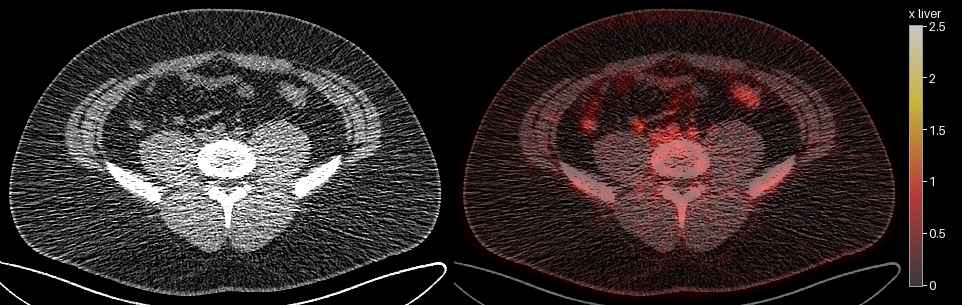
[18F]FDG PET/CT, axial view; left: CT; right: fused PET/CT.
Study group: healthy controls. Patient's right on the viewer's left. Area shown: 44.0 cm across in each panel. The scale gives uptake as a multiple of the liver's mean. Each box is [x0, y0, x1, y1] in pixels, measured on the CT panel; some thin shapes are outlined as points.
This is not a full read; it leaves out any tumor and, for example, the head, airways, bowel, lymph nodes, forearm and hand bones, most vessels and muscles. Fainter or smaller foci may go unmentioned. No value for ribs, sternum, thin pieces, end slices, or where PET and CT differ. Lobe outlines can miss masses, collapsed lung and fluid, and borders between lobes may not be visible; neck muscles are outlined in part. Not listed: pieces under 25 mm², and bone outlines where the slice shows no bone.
Lower abdomen, at the iliac crests.
Outlined structures:
Left common iliac artery: [233, 126, 244, 136]
Right common iliac artery: [213, 123, 225, 134]
Right common iliac vein: [199, 131, 209, 137]
Left deep back muscles: [234, 194, 293, 248]; mean uptake 0.2 times the liver's
Right deep back muscles: [165, 194, 222, 248]; mean uptake 0.2 times the liver's
Left psoas: [251, 121, 306, 177]; mean uptake 0.2 times the liver's
Right psoas: [140, 131, 198, 182]; mean uptake 0.2 times the liver's
Left ilium: outline 339,155 338,167 326,180 302,196 293,193 300,178; mean uptake 0.5 times the liver's
Right ilium: outline 106,161 158,189 158,202 122,185 109,173; mean uptake 0.4 times the liver's
Vertebra: [197, 141, 255, 176] and outline 211,188 216,188 226,195 239,188 245,191 244,196 233,201 229,227 225,225 222,203 208,194